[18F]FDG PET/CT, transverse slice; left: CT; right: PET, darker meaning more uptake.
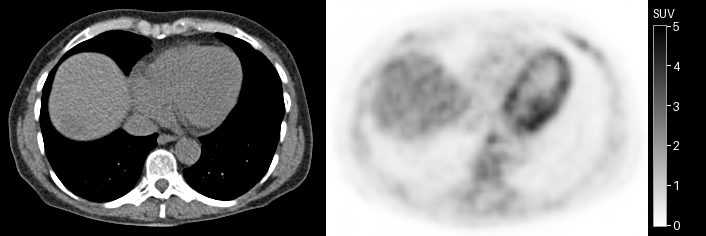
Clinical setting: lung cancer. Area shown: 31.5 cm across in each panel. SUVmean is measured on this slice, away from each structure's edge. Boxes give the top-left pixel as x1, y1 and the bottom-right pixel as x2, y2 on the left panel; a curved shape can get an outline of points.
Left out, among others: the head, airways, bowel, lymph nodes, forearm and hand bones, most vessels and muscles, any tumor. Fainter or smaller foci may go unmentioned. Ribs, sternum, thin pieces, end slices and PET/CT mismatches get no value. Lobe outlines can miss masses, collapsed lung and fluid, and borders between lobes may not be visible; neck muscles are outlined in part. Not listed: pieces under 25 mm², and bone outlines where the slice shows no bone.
Lower chest and upper abdomen.
[{"structure": "liver", "location": "x1=50 y1=53 x2=128 y2=139", "uptake": "SUVmean 2.1"}, {"structure": "left lower lobe", "location": "x1=184 y1=91 x2=283 y2=199", "uptake": "SUVmean 0.5, well below the liver"}, {"structure": "right lower lobe", "location": "outline 55,66 46,112 52,127 61,136 76,142 91,142 116,129 135,137 157,134 155,145 146,153 131,189 117,198 90,201 76,195 58,178 47,158 39,116 44,83", "uptake": "SUVmean 0.5, well below the liver"}, {"structure": "right middle lobe", "location": "x1=64 y1=31 x2=151 y2=73", "uptake": "SUVmean 0.5, well below the liver"}, {"structure": "left upper lobe", "location": "outline 216,34 243,40 262,54 276,69 282,90 260,90 240,99 244,85 243,62 232,46", "uptake": "SUVmean 0.4, well below the liver"}, {"structure": "myocardium", "location": "outline 215,48 229,48 232,49 240,57 240,59 242,60 242,64 243,65 242,92 240,93 239,99 237,100 237,104 234,106 234,108 231,111 231,113 226,117 225,121 222,124 218,125 217,127 212,128 211,130 196,130 195,128 193,128 184,119 187,122 194,122 195,123 208,122 209,120 214,119 216,116 219,116 223,112 224,108 229,104 230,99 232,98 233,93 235,92 236,82 238,81 238,66 236,65 235,59 231,55 229,55 228,53 216,53 214,56 212,56 209,59 209,61 206,63 205,67 202,69 202,72 200,73 199,78 195,80 194,84 191,86 191,88 185,94 185,96 182,99 182,102 180,103 180,115 182,116 182,118 180,116 176,115 175,109 173,108 172,99 173,96 175,95 176,89 181,84 181,82 186,78 187,74 192,70 193,66 196,63 199,62 206,54 208,54 210,51 212,51", "uptake": "SUVmean 2.3, similar to the liver"}, {"structure": "right atrium", "location": "x1=132 y1=79 x2=168 y2=119", "uptake": "SUVmean 1.2, below the liver"}, {"structure": "left ventricle", "location": "x1=181 y1=54 x2=237 y2=122", "uptake": "SUVmean 2.1, similar to the liver"}, {"structure": "right ventricle", "location": "x1=143 y1=43 x2=215 y2=101", "uptake": "SUVmean 1.2, below the liver"}, {"structure": "aorta", "location": "x1=175 y1=139 x2=200 y2=165", "uptake": "SUVmean 1.2, below the liver"}, {"structure": "inferior vena cava", "location": "x1=126 y1=114 x2=157 y2=135", "uptake": "SUVmean 1.1, below the liver"}, {"structure": "left deep back muscles", "location": "x1=167 y1=199 x2=206 y2=216", "uptake": "SUVmean 1.4"}, {"structure": "right deep back muscles", "location": "x1=124 y1=200 x2=159 y2=216", "uptake": "SUVmean 1.2"}, {"structure": "vertebrae (parts of two levels)", "location": "x1=133 y1=149 x2=189 y2=204 and x1=160 y1=203 x2=163 y2=216", "uptake": "SUVmean 2.2"}, {"structure": "right ribs", "location": "x1=64 y1=29 x2=91 y2=52 and x1=36 y1=74 x2=46 y2=90 and x1=35 y1=100 x2=40 y2=119 and x1=38 y1=134 x2=43 y2=155 and x1=52 y1=173 x2=77 y2=199 and x1=107 y1=178 x2=146 y2=206"}, {"structure": "left ribs", "location": "x1=235 y1=29 x2=257 y2=47 and x1=277 y1=65 x2=286 y2=82 and x1=284 y1=94 x2=289 y2=112 and x1=281 y1=122 x2=285 y2=141 and x1=261 y1=156 x2=277 y2=182 and outline 179,176 191,190 201,196 221,202 234,202 221,206 192,198 179,185 177,180"}]